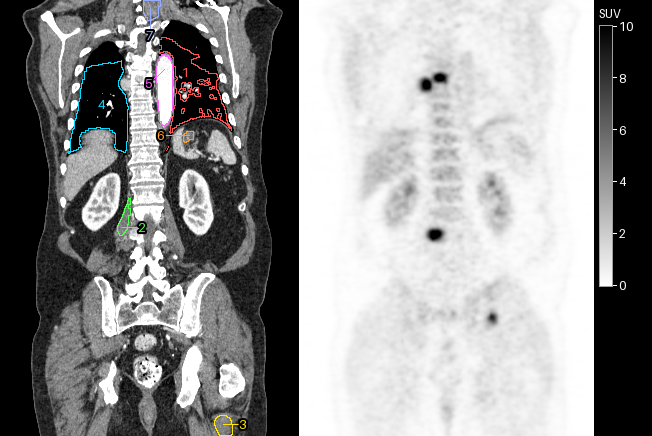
PET/CT with FDG, coronal slice; CT on the left, PET in inverted gray scale on the right.
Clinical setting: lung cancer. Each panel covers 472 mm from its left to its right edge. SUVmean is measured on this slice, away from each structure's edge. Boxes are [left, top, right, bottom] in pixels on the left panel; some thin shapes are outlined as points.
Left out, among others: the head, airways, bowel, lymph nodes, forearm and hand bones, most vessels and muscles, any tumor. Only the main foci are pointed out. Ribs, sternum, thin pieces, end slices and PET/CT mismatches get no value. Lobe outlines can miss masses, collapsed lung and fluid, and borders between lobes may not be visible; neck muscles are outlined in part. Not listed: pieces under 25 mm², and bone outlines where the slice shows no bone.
The plane lies in the back part of the trunk.
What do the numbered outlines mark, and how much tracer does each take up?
1: left lower lobe, SUVmean about 0.6
2: right psoas, SUVmean about 0.9
3: left gluteus maximus
4: right lower lobe, SUVmean about 0.6
5: aorta, SUVmean about 1.4
6: stomach
7: left deep back muscles, SUVmean about 1.1
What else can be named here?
Left kidney: [178, 169, 212, 234]; SUVmean about 2.4
Right kidney: [82, 173, 119, 230]; SUVmean about 2.5
Liver: [64, 129, 116, 199]; SUVmean about 2.3
Left upper lobe: [162, 21, 216, 72]; SUVmean about 0.6
Right upper lobe: [86, 41, 121, 66]; SUVmean about 0.5
Pancreas: [213, 167, 217, 171]
Spleen: [206, 129, 235, 164] and [173, 128, 197, 158]; SUVmean about 1.7
Right deep back muscles: [117, 0, 134, 30] and [119, 279, 123, 282]; SUVmean about 1.0
Right gluteus maximus: [48, 300, 86, 435]; SUVmean about 0.8
Left gluteus medius: [201, 281, 248, 361]; SUVmean about 1.0
Right gluteus medius: [82, 281, 100, 339]; SUVmean about 0.9
Left psoas: [164, 203, 181, 250]; SUVmean about 0.9
Left ilium: [180, 272, 213, 336]; SUVmean about 1.6 outside the focus
Left hip bone: [177, 347, 200, 406]; SUVmean about 1.2
Right ilium: [95, 276, 116, 335]; SUVmean about 1.5
Right ischium: [100, 362, 116, 402]; SUVmean about 1.1
Sacrum: [115, 285, 184, 332]; SUVmean about 1.6
Left femur: [219, 363, 243, 397]; SUVmean about 0.6
Left scapula: outline 206,0 213,0 219,6 226,5 228,7 226,18 227,40 232,56 234,70 238,76 237,95 235,97 233,97 232,93 233,76 227,47 225,24 220,14 213,8 206,5; SUVmean about 0.9
Right scapula: outline 45,11 50,12 54,22 64,33 70,33 77,28 80,29 64,40 59,63 59,90 63,101 61,107 59,104 59,57 62,43 57,34 42,19 41,16; SUVmean about 0.8
Vertebrae (parts of 18 levels): [133, 0, 139, 1] and [136, 6, 141, 10] and [136, 16, 144, 23] and outline 155,21 160,21 160,23 158,24 158,28 154,30 152,34 140,31 131,38 131,32 135,28 147,28 and [118, 24, 124, 32] and [145, 35, 152, 53] and [125, 37, 136, 47] and [131, 54, 151, 70] and [131, 71, 150, 83] and [129, 86, 150, 98] and [129, 99, 153, 113] and [129, 114, 156, 128] and [131, 129, 157, 145] and [129, 146, 160, 161] and [129, 165, 163, 182] and [131, 185, 163, 203] and [133, 206, 163, 219] and [153, 230, 165, 243] and [129, 231, 142, 242] and [131, 247, 161, 278] and [153, 248, 154, 254] and [140, 249, 141, 254] and [173, 255, 176, 258] and [161, 266, 165, 277] and [129, 270, 133, 280] and outline 145,276 149,276 154,281 165,281 165,284 159,289 147,280 131,294 127,290 127,285 137,283; SUVmean about 2.5 away from the foci
Right ribs: [95, 30, 107, 36] and [115, 40, 124, 47] and [80, 47, 90, 55] and [126, 52, 132, 61] and [75, 65, 83, 74] and [127, 66, 129, 72] and [72, 83, 79, 92] and [71, 99, 76, 109] and [68, 118, 72, 128] and [65, 140, 69, 149] and [61, 163, 64, 173] and [61, 196, 64, 205]
Left ribs: [160, 20, 168, 28] and [196, 24, 207, 31] and [153, 37, 158, 44] and [209, 38, 217, 46] and [152, 52, 155, 58] and [215, 54, 221, 62] and [219, 73, 224, 82] and [222, 92, 228, 102] and [228, 113, 234, 124] and [234, 136, 240, 147] and [242, 165, 246, 174] and [239, 202, 244, 209]
Increased uptake in or close to the left kidney lies at [189, 180, 195, 185], [196, 191, 200, 194] and [197, 208, 202, 213]; highest among them: peak SUV 5.6 in this picture. Increased uptake in or close to the right kidney lies at [106, 185, 113, 195]; peak SUV 5.2 in this picture.
Focal uptake at the edge of the spine, at [119, 71, 148, 92]: peak over SUV 10, where the scale ends. Focal uptake at the edge of the spine, at [127, 228, 144, 240]: peak over SUV 10, where the scale ends. Focal uptake in the left ilium, at [188, 312, 197, 323]: peak SUV 8.7 in this picture.